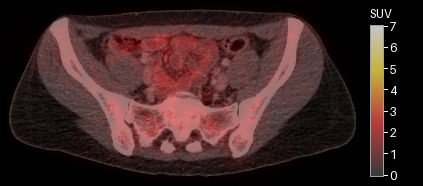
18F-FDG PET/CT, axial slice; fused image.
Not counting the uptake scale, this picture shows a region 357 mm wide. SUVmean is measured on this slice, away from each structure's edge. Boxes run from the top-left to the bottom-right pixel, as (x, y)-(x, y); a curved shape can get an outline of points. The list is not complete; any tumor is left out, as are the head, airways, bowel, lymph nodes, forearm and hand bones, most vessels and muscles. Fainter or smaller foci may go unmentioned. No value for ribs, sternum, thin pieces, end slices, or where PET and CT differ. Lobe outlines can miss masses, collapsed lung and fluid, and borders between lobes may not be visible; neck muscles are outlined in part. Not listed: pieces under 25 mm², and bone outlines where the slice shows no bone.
Pelvis.
The left iliac artery is at (222, 58)-(228, 65). Right iliac artery: (140, 55)-(148, 63). Left iliac vein: (214, 72)-(227, 89). The right iliac vein is at (142, 67)-(151, 83). The left paraspinal muscles are at (192, 150)-(217, 159). The right paraspinal muscles are at (142, 147)-(171, 159). The left gluteus maximus is at (254, 133)-(274, 146). Right gluteus maximus, (75, 120)-(110, 145), mean SUV 0.4. The left gluteus medius is at outline (309, 44) (314, 44) (321, 52) (321, 72) (316, 88) (307, 102) (279, 128) (262, 134) (258, 132) (258, 124) (274, 96) (302, 71), mean SUV 0.5. Right gluteus medius outline (43, 64) (53, 67) (84, 90) (104, 113) (107, 128) (95, 125) (55, 99) (41, 80): mean SUV 0.5. The left gluteus minimus is at (286, 40)-(305, 83). The right gluteus minimus is at (49, 41)-(76, 83). Left iliopsoas muscle (226, 30)-(288, 95): mean SUV 0.7. The right iliopsoas muscle is at (74, 43)-(139, 92), mean SUV 0.7. Left iliac bone, outline (289, 18) (302, 23) (294, 47) (293, 68) (265, 104) (251, 133) (247, 151) (241, 156) (232, 156) (229, 138) (240, 125) (238, 107) (268, 85) (285, 59) (289, 46), mean SUV 1.3. Right iliac bone outline (60, 18) (67, 18) (71, 48) (91, 79) (108, 92) (127, 98) (124, 123) (133, 140) (130, 154) (123, 154) (115, 148) (111, 126) (97, 98) (63, 65) (60, 46) (51, 31) (52, 23): mean SUV 1.3. The sacrum is at (126, 96)-(237, 146) and (186, 141)-(201, 151) and (160, 141)-(173, 152), mean SUV 1.6.